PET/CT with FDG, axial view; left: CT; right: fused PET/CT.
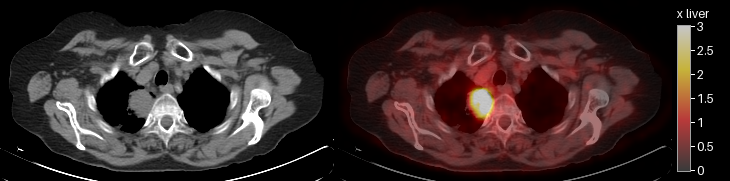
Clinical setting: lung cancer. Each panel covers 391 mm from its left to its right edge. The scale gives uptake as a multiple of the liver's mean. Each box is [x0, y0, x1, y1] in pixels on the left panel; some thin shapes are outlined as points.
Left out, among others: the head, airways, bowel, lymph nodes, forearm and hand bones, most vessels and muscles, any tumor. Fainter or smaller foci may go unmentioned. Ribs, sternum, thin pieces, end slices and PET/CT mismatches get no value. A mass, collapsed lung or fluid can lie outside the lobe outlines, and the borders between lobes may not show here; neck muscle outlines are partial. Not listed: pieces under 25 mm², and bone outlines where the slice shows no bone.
Lower neck and top of the chest.
Anatomy and uptake:
Left upper lobe: [178, 69, 228, 131]; mean uptake 0.3 times the liver's
Right upper lobe: [97, 73, 142, 131]; mean uptake 0.4 times the liver's
Left thyroid lobe: [163, 56, 174, 65]
Left deep back muscles: [170, 134, 192, 151]; mean uptake 0.5 times the liver's
Right deep back muscles: [137, 134, 161, 151]; mean uptake 0.5 times the liver's
Left clavicle: [172, 43, 194, 61]
Right clavicle: [128, 43, 147, 65]; mean uptake 0.4 times the liver's
Left humerus: [254, 81, 271, 94]
Left scapula: [238, 90, 270, 143]; mean uptake 0.4 times the liver's
Right scapula: outline 58,101 71,102 79,122 104,140 81,132 79,141 83,148 77,147 69,116 57,106
Vertebrae (parts of two levels): [152, 94, 179, 114] and outline 173,115 188,128 189,133 174,132 166,143 156,132 146,135 143,133 156,116 160,116 160,125 168,130 173,123
Right ribs: [102, 68, 117, 84] and [89, 96, 96, 110] and [144, 114, 151, 126] and [100, 122, 112, 132]
Left ribs: [204, 67, 219, 80] and [230, 94, 235, 108] and [182, 115, 186, 122] and [214, 122, 227, 133]
Focal uptake in the lower neck or upper chest, right of the midline, next to the right upper lobe and the spine, at [131, 87, 156, 119]: peak over 3 x liver, where the scale ends.